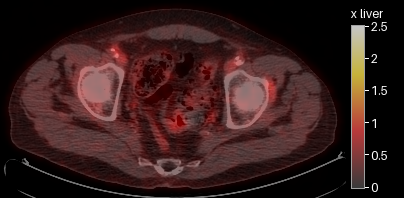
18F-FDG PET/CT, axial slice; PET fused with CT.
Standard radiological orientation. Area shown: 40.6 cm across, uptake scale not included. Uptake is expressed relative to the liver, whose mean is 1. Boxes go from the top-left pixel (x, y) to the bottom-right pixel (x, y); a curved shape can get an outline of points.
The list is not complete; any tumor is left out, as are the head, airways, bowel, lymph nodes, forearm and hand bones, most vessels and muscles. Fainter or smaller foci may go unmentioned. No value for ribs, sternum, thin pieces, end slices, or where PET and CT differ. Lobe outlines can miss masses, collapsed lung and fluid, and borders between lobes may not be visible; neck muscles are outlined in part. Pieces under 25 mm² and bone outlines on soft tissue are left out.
Pelvic level.
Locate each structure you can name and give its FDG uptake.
The left external iliac or femoral artery is at (235, 57) to (243, 64). The right external iliac or femoral artery is at (109, 49) to (117, 57). Left external iliac or femoral vein at (224, 59) to (235, 72). Right external iliac or femoral vein at (117, 54) to (126, 66). The left gluteus maximus is at (198, 132) to (304, 176), about 0.2 x liver. Right gluteus maximus, (37, 120) to (138, 173), about 0.2 x liver. Left gluteus medius, (270, 96) to (317, 134), about 0.3 x liver. Right gluteus medius (22, 80) to (64, 120): about 0.3 x liver. The left gluteus minimus is at outline (290, 84) (294, 85) (295, 93) (287, 108) (268, 125) (257, 126), about 0.3 x liver. Right gluteus minimus outline (54, 71) (78, 99) (86, 110) (86, 115) (75, 112) (56, 94) (51, 82): about 0.3 x liver. Left iliopsoas muscle, (244, 57) to (289, 75), about 0.2 x liver. Right iliopsoas muscle (65, 45) to (110, 65): about 0.3 x liver. Left iliac bone and acetabulum, (224, 69) to (268, 128), about 0.3 x liver. Right iliac bone and acetabulum, (78, 63) to (123, 120), about 0.4 x liver. Sacrum: (153, 159) to (182, 174) and (139, 158) to (151, 165) and (187, 161) to (198, 166).